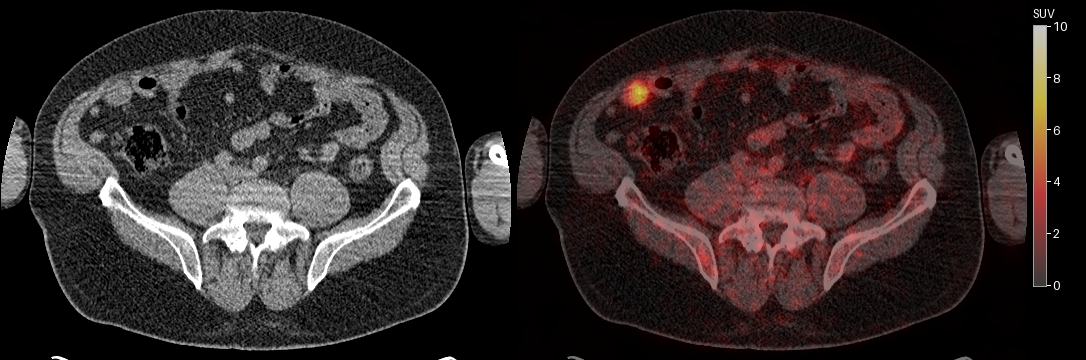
PET/CT with FDG, axial slice; left: CT; right: fused PET/CT.
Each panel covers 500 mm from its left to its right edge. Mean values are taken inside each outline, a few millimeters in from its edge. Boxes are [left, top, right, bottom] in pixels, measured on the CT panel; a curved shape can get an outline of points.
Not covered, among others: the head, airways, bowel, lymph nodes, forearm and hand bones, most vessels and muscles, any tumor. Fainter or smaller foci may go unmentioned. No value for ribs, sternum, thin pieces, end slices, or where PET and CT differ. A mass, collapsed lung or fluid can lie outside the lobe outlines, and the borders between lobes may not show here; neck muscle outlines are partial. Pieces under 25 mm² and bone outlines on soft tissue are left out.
Pelvis.
Anatomy and uptake:
- Left common iliac artery: [252, 157, 267, 171]
- Right iliac artery: [215, 152, 231, 168]
- Left common iliac vein: [238, 167, 256, 177]
- Right common iliac vein: [224, 169, 239, 183]
- Left paraspinal muscles: [263, 258, 303, 306]; mean SUV 1.0
- Right paraspinal muscles: [206, 249, 250, 306]; mean SUV 1.1
- Left gluteus medius: [331, 213, 411, 271]; mean SUV 0.7
- Right gluteus medius: outline 111,210 122,213 162,238 176,253 176,268 121,240 107,219 107,212; mean SUV 0.8
- Left psoas muscle: [291, 172, 345, 223]; mean SUV 1.4
- Left iliacus muscle: outline 389,193 390,199 384,208 374,216 360,220 348,228 331,231 335,224 364,218 376,209
- Right psoas muscle: [171, 166, 225, 220]; mean SUV 1.1
- Right iliacus muscle: [152, 213, 179, 223]
- Left iliac bone: outline 406,178 410,178 419,190 417,205 337,249 322,279 313,289 308,289 309,267 318,244 335,233 367,226 389,205 398,184; mean SUV 1.4
- Right iliac bone: outline 107,177 116,180 126,199 147,218 177,227 190,235 202,273 199,289 186,276 177,250 168,240 120,209 101,202 100,190; mean SUV 1.6
- Vertebrae (parts of two levels): outline 229,207 238,210 260,207 266,212 276,212 281,220 299,224 307,230 307,239 294,237 285,243 271,240 267,248 260,250 254,266 249,244 256,249 264,243 272,228 270,222 243,222 245,234 237,238 234,249 220,237 203,240 204,233 212,226 234,214 and [235, 237, 247, 249] and [269, 241, 274, 248]; mean SUV 1.8
There is also increased uptake at [112, 82, 133, 104] (SUV up to 7.4 here), outside the named organs.